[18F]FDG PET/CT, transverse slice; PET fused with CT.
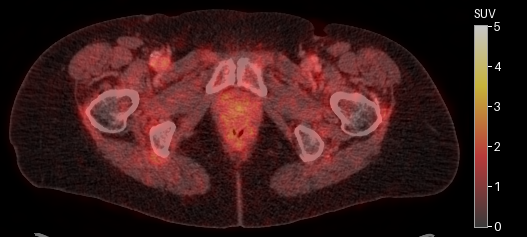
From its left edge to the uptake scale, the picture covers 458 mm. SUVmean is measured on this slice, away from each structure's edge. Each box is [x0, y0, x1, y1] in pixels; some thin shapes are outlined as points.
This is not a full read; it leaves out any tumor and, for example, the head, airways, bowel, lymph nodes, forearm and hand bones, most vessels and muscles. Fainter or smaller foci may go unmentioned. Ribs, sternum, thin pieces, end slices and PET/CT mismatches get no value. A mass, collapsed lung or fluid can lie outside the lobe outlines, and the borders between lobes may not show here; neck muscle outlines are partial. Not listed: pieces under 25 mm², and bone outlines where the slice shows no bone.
Pelvis.
On this slice:
Right femoral artery: [151, 52, 158, 59]
Left gluteus maximus: [274, 138, 378, 194]; SUVmean 0.7
Right gluteus maximus: [97, 137, 207, 193]; SUVmean 0.9
Left iliopsoas: [324, 66, 344, 90]; SUVmean 1.0
Right iliopsoas: [123, 60, 147, 87]; SUVmean 1.1
Left pubic bone: [237, 55, 266, 97]; SUVmean 1.2
Left ischium: [294, 124, 323, 160]; SUVmean 0.7
Right pubic bone: [207, 58, 235, 94]; SUVmean 1.3
Right ischium: [150, 121, 175, 156]; SUVmean 1.0
Left femur: [330, 92, 381, 135]; SUVmean 0.7
Right femur: [86, 89, 138, 132]; SUVmean 0.7